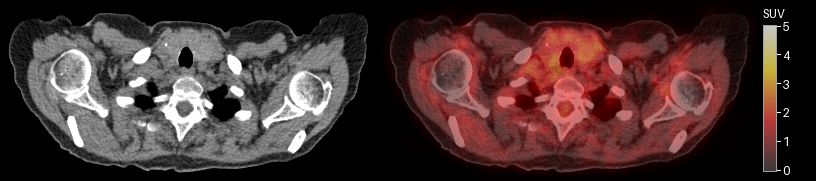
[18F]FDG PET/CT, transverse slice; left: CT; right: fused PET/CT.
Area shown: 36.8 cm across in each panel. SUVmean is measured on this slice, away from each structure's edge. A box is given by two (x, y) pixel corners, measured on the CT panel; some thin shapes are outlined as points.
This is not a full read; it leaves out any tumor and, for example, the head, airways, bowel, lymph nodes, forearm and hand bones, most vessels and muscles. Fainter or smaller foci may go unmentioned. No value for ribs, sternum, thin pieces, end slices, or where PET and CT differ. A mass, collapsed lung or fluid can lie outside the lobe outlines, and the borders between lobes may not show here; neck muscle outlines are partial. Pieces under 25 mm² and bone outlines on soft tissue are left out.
Level of the thoracic inlet.
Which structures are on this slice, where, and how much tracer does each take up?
Left upper lobe at (211, 87)-(238, 119). Right upper lobe at (138, 96)-(150, 106) and (148, 87)-(154, 92). The left thyroid lobe is at (188, 39)-(209, 60), SUVmean 2.2. The right thyroid lobe is at (169, 40)-(187, 62). The left deep back muscles are at (185, 123)-(214, 148), SUVmean 1.0. The right deep back muscles are at (148, 118)-(175, 148), SUVmean 1.0. Left clavicle: (227, 55)-(240, 74). Right clavicle at (133, 48)-(150, 63). Left humerus (288, 71)-(331, 115): SUVmean 0.6. Right humerus, (49, 49)-(90, 95), SUVmean 0.6. The left scapula is at outline (287, 95) (305, 112) (265, 125) (264, 119) (284, 104) and (289, 131)-(306, 151), SUVmean 0.9. Right scapula, (63, 87)-(107, 116) and (67, 116)-(82, 146), SUVmean 0.8. Vertebrae (parts of three levels) (173, 76)-(203, 97) and outline (173, 95) (183, 98) (174, 106) (179, 117) (187, 117) (195, 109) (190, 100) (196, 98) (207, 113) (207, 117) (196, 120) (186, 130) (181, 140) (173, 121) (159, 109) and (148, 123)-(155, 129): SUVmean 1.4. Right ribs: (130, 78)-(146, 86) and (157, 95)-(167, 100) and (118, 96)-(132, 106). Left ribs at (230, 86)-(243, 95) and (235, 110)-(249, 120).